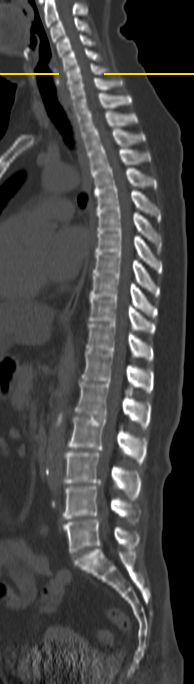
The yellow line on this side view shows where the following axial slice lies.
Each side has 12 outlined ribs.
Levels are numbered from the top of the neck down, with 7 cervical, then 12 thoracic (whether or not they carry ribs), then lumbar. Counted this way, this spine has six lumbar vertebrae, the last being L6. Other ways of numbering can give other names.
The line crosses the C6 vertebral body.
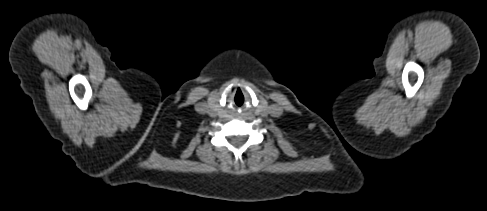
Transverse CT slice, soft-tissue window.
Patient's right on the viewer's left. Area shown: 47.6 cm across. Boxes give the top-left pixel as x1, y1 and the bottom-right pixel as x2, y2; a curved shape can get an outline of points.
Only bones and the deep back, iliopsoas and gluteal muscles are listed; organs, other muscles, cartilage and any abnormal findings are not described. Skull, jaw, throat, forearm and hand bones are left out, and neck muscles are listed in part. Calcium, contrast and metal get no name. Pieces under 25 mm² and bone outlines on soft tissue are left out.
[{"structure": "C6 vertebra", "location": "x1=209 y1=119 x2=265 y2=160"}, {"structure": "left humerus", "location": "x1=402 y1=61 x2=423 y2=97"}, {"structure": "right humerus", "location": "x1=69 y1=74 x2=91 y2=109"}, {"structure": "left deep back muscles (part)", "location": "x1=246 y1=147 x2=271 y2=168"}, {"structure": "right deep back muscles (part)", "location": "x1=203 y1=149 x2=228 y2=166"}]